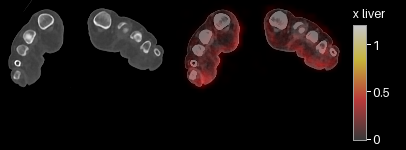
18F-FDG PET/CT, axial view (bone window); CT on the left, PET fused with CT on the right.
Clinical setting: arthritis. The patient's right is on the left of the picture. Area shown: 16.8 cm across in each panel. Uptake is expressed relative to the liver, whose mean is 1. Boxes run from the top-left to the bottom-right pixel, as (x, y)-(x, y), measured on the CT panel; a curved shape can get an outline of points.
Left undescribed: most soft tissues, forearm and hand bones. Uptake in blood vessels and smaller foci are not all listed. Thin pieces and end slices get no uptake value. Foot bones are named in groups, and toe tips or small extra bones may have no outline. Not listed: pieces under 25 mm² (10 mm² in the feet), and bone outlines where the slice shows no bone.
Ankle or foot level.
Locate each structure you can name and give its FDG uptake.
Left metatarsal and toe bones at outline (120, 24) (128, 24) (132, 31) (138, 31) (142, 35) (141, 44) (149, 41) (151, 46) (148, 52) (144, 52) (141, 49) (141, 44) (136, 43) (128, 34) (121, 34) (118, 29) and (93, 11)-(111, 29) and (155, 50)-(160, 55). Right metatarsal and toe bones at (17, 30)-(34, 55) and (38, 13)-(54, 29) and (15, 61)-(20, 67) and (14, 71)-(19, 78).